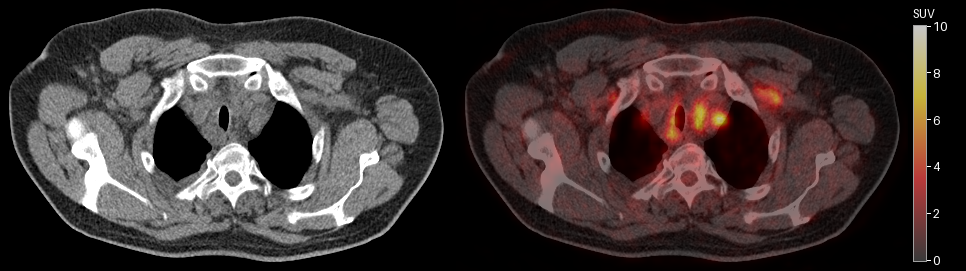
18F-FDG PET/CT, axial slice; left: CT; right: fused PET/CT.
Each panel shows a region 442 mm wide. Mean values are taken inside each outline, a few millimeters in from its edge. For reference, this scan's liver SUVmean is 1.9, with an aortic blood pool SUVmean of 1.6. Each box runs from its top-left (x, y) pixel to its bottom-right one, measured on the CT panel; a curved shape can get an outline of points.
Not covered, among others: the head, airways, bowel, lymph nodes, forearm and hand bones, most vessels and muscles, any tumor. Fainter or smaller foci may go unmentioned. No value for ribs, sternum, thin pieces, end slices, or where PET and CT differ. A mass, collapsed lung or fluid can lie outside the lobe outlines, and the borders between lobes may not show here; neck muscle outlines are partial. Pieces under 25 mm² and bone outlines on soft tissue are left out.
Thoracic level.
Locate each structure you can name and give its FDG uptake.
Outlined structures:
- Left upper lobe: (249, 103) to (310, 187); SUVmean about 0.6, well below the liver
- Right upper lobe: (154, 108) to (210, 179); SUVmean about 0.5, well below the liver
- Left deep back muscles: (239, 192) to (270, 217); SUVmean about 0.9
- Right deep back muscles: (196, 192) to (228, 220); SUVmean about 0.8
- Left clavicle: (245, 73) to (263, 89); SUVmean about 1.6
- Right clavicle: (188, 74) to (207, 90); SUVmean about 1.4
- Right humerus: (66, 118) to (87, 141)
- Left scapula: outline (373, 151) (377, 153) (377, 162) (363, 170) (361, 182) (343, 204) (343, 213) (352, 218) (350, 221) (337, 224) (327, 214) (295, 221) (290, 219) (295, 212) (317, 212) (343, 197) (359, 179) (360, 156); SUVmean about 0.7
- Right scapula: outline (87, 132) (96, 136) (110, 176) (136, 190) (151, 207) (110, 184) (98, 193) (97, 211) (82, 202) (83, 180) (89, 164) (73, 154) (72, 143); SUVmean about 1.0
- Sternum: (191, 54) to (258, 77)
- Vertebrae (parts of two levels): (214, 143) to (248, 164) and outline (244, 158) (248, 160) (249, 180) (265, 189) (266, 194) (259, 190) (244, 190) (237, 195) (234, 205) (219, 188) (202, 199) (198, 197) (204, 184) (217, 179) (218, 169) (237, 165); SUVmean about 1.3
- Right ribs: outline (165, 81) (170, 81) (178, 87) (179, 97) (155, 122) (151, 122) (149, 119) (152, 112) (165, 94) (163, 86) and (142, 153) to (153, 171) and outline (209, 161) (215, 167) (213, 177) (199, 184) (195, 195) (190, 199) (178, 197) (180, 192) (206, 172)
- Left ribs: outline (268, 69) (284, 78) (302, 112) (290, 103) (279, 100) (271, 92) and (313, 132) to (322, 162) and (251, 161) to (263, 178) and (266, 183) to (270, 190) and (288, 184) to (313, 199)
There is a focus of increased uptake in the chest, left of the midline, next to the left upper lobe (peak SUV 8.9 in this picture), at (230, 94) to (273, 134). Focal uptake in the chest, near the midline, at (207, 95) to (227, 144): peak SUV 6.4 in this picture. A focus of increased uptake lies in the chest, left of the midline, at (298, 84) to (326, 110); peak SUV 6.2 in this picture. There is a focus of increased uptake in the chest, right of the midline, next to a right rib (peak SUV 4.4 in this picture), at (152, 92) to (161, 105). A focus of increased uptake lies in the chest, right of the midline, next to the right upper lobe, at (184, 108) to (193, 124); peak SUV 4.1 in this picture.